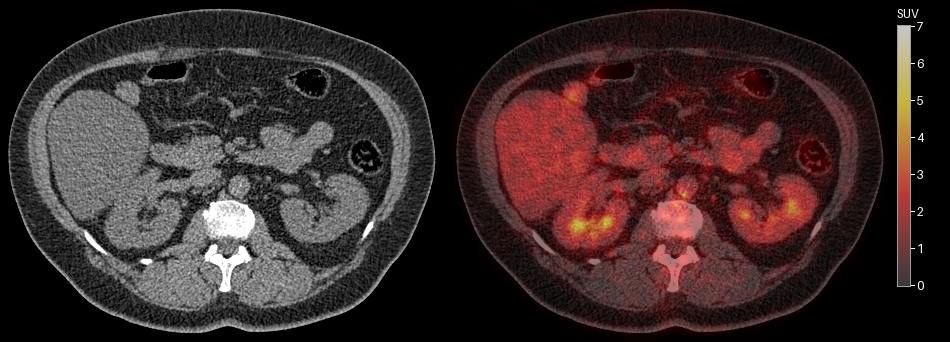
18F-FDG PET/CT, axial view; CT on the left, PET fused with CT on the right.
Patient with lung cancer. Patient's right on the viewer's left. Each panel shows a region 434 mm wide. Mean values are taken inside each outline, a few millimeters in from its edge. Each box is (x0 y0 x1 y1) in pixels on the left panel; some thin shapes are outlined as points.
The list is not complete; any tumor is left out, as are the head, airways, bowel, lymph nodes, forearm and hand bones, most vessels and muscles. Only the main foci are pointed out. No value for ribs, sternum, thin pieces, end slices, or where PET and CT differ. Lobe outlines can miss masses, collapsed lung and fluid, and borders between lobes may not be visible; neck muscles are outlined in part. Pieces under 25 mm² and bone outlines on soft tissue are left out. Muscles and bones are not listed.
The slice passes through the abdomen.
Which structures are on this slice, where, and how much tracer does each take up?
[{"structure": "left kidney", "location": "(280 174 368 242)", "uptake": "SUVmean 2.3, above the liver"}, {"structure": "right kidney", "location": "(105 169 181 248)", "uptake": "SUVmean 2.5, above the liver"}, {"structure": "liver", "location": "(48 89 148 219)", "uptake": "SUVmean 2.0"}, {"structure": "pancreas", "location": "(183 137 224 168)", "uptake": "SUVmean 1.6, below the liver"}, {"structure": "aorta", "location": "(228 175 250 196)", "uptake": "SUVmean 1.9, similar to the liver"}, {"structure": "inferior vena cava", "location": "(191 167 221 186)", "uptake": "SUVmean 1.6, below the liver"}]
Increased uptake in or close to the left kidney lies at (342 202 345 208); peak SUV 4.4 in this picture. Increased uptake in or close to the right kidney lies at (124 219 139 230) and (154 217 163 227); brightest of these: peak SUV 5.4 in this picture.